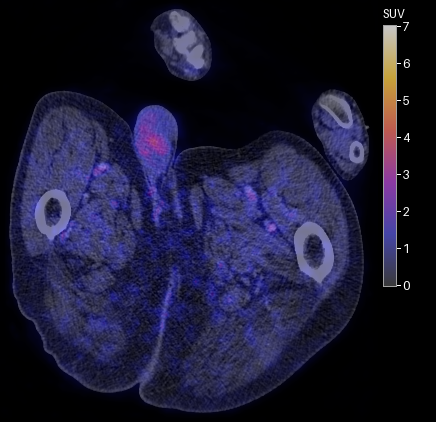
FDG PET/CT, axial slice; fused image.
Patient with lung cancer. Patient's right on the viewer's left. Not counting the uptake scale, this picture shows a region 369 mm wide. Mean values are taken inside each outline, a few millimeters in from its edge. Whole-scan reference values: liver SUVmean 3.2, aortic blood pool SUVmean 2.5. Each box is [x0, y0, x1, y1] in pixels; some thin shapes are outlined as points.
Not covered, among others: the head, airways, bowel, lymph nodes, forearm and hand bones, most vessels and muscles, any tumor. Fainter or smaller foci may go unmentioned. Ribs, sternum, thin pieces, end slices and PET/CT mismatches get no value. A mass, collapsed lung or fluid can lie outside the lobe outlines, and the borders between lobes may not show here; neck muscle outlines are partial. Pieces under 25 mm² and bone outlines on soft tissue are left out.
Level of the upper thighs, below the pelvic bones.
On this slice:
- Left gluteus maximus: [187, 295, 312, 391]; SUVmean about 0.6
- Right gluteus maximus: [48, 268, 121, 354]; SUVmean about 0.7
- Left femur: [294, 224, 333, 285]; SUVmean about 0.7
- Right femur: [35, 189, 69, 240]; SUVmean about 0.7